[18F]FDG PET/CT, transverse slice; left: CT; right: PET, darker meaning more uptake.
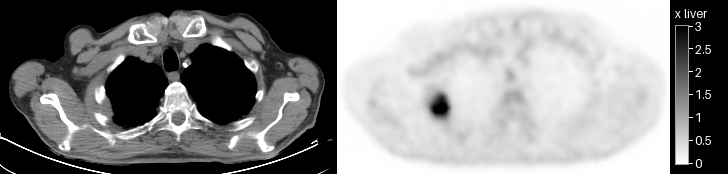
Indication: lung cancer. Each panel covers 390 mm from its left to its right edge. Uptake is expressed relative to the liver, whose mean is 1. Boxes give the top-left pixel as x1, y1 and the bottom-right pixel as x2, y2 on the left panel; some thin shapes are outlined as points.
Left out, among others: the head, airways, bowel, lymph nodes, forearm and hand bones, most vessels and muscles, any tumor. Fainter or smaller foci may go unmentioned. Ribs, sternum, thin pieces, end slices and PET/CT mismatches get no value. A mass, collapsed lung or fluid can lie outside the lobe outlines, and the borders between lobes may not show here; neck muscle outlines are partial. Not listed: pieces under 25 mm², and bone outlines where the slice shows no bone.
Chest.
Structures:
- Left upper lobe: x1=182 y1=44 x2=255 y2=123; mean uptake 0.2 times the liver's
- Right upper lobe: x1=106 y1=58 x2=167 y2=126; mean uptake 0.2 times the liver's
- Left deep back muscles: x1=182 y1=130 x2=205 y2=148; mean uptake 0.6 times the liver's
- Right deep back muscles: x1=148 y1=130 x2=173 y2=146; mean uptake 0.5 times the liver's
- Left clavicle: x1=182 y1=17 x2=206 y2=36; mean uptake 0.3 times the liver's
- Right clavicle: x1=128 y1=24 x2=156 y2=43; mean uptake 0.4 times the liver's
- Left scapula: outline 287,92 296,93 298,98 283,105 281,116 266,131 264,140 272,147 270,150 263,150 255,137 246,134 240,135 231,146 234,136 248,131 258,133 273,122
- Right scapula: outline 49,93 57,96 64,113 75,125 87,124 106,135 91,127 80,128 71,134 69,148 60,148 68,131 57,109 49,103 41,102 42,95
- Vertebrae (parts of three levels): x1=170 y1=83 x2=182 y2=86 and x1=164 y1=88 x2=190 y2=110 and outline 184,109 194,121 201,123 205,128 188,128 178,134 168,129 152,130 153,126 171,111 170,120 179,127 186,119; mean uptake 0.9 times the liver's
- Right ribs: x1=109 y1=56 x2=122 y2=71 and x1=96 y1=87 x2=104 y2=102 and outline 162,108 164,109 162,117 154,122 150,128 146,128 143,133 132,137 119,135 149,123 162,111 and x1=96 y1=114 x2=107 y2=124
- Left ribs: x1=215 y1=39 x2=230 y2=50 and x1=246 y1=62 x2=257 y2=72 and x1=256 y1=91 x2=262 y2=100 and x1=192 y1=107 x2=209 y2=123 and x1=234 y1=118 x2=251 y2=130
A focus of increased uptake lies in the chest, right of the midline, next to the right upper lobe and a right rib, at x1=92 y1=93 x2=113 y2=118; peak over 3 x liver, where the scale ends.